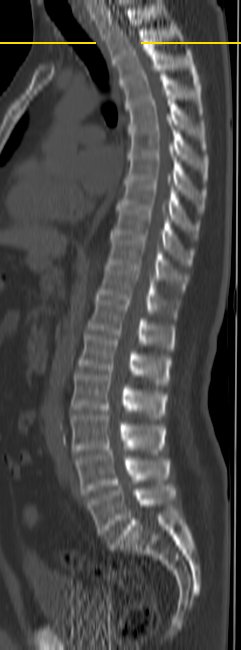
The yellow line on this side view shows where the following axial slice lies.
The line runs through the body of T2.
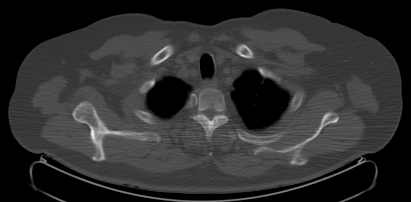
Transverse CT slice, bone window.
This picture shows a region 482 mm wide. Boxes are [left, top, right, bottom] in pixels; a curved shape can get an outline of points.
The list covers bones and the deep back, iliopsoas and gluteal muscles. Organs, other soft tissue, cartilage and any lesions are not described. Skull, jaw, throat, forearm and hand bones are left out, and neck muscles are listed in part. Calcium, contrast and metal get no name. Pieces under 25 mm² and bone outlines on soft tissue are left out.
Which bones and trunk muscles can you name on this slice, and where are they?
T2 vertebra at [191, 89, 227, 137]. The left 1st rib is at [258, 68, 279, 81]. Left 2nd rib: [290, 92, 302, 111]. Left 3rd rib at [237, 130, 280, 143]. The right 1st rib is at [140, 79, 153, 93]. Right 2nd rib at [136, 110, 153, 123] and [192, 95, 196, 103]. Left clavicle at [237, 45, 255, 58]. The right clavicle is at [150, 46, 172, 65]. The left scapula is at outline 327,111 334,112 338,119 325,125 304,146 301,151 304,163 292,163 290,154 279,154 271,150 254,153 262,145 284,148 304,140 313,134. Right scapula at outline 85,101 93,105 110,130 153,133 159,140 153,142 136,138 106,137 102,144 105,158 94,159 92,157 95,150 90,140 90,128 87,124 76,121 72,113 78,104. The left deep back muscles are at [213, 127, 237, 153]. Right deep back muscles: [176, 122, 204, 155].